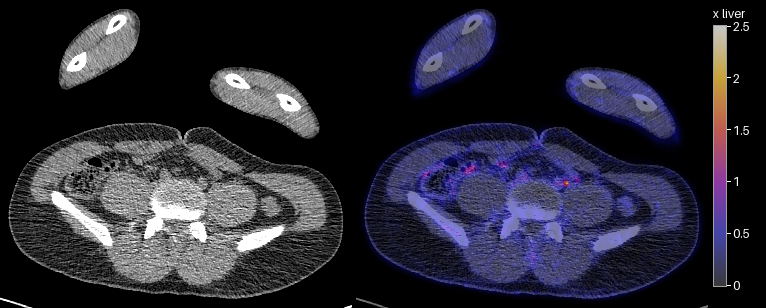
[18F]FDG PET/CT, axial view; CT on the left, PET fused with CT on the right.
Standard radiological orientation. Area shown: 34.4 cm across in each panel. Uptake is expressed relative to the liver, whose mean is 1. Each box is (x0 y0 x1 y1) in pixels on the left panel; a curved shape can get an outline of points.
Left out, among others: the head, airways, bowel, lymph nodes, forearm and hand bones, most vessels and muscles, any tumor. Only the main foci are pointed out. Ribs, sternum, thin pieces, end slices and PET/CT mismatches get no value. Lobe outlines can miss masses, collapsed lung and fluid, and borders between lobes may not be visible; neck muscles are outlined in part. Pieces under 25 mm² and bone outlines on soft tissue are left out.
Lower abdomen, at the iliac crests.
Anatomy and uptake:
Left common iliac artery: (200 177 207 187)
Right common iliac artery: (160 170 170 178)
Left common iliac vein: (190 173 202 184)
Right common iliac vein: (154 177 165 184)
Left deep back muscles: (183 237 236 283); mean uptake 0.2 times the liver's
Right deep back muscles: (114 233 171 278); mean uptake 0.2 times the liver's
Right gluteus medius: (60 213 96 241)
Left psoas: (208 182 253 223); mean uptake 0.2 times the liver's
Right psoas: (100 173 150 215); mean uptake 0.2 times the liver's
Right iliacus: (78 205 100 219)
Left ilium: (238 225 284 250); mean uptake 0.4 times the liver's
Right ilium: outline 53,191 104,226 111,245 107,247 79,220 56,205 50,195; mean uptake 0.5 times the liver's
Vertebrae (parts of two levels): outline 153,199 164,207 178,205 199,214 191,219 163,216 162,222 146,238 147,221 156,215 152,208 and (191 222 205 241) and (192 231 197 236)